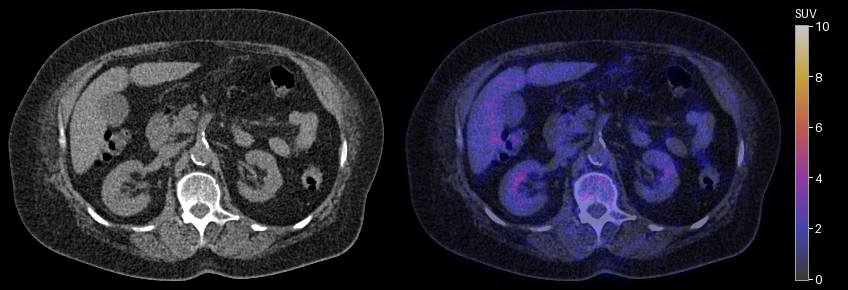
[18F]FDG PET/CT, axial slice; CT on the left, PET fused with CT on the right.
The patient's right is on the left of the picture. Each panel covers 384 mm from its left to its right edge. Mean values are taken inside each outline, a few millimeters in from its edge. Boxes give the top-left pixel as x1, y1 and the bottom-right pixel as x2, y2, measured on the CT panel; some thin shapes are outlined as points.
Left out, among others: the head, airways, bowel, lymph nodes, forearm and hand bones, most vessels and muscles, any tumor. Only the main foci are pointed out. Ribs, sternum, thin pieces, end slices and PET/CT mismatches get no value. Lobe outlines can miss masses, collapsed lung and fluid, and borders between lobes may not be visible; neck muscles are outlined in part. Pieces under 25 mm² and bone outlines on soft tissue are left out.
Abdomen.
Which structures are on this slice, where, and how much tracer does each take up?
| Structure | Location | Uptake |
|---|---|---|
| gallbladder | x1=101 y1=94 x2=129 y2=127 | SUVmean 1.6 |
| left kidney | x1=236 y1=151 x2=281 y2=200 | SUVmean 1.9 |
| right kidney | x1=102 y1=160 x2=151 y2=216 | SUVmean 2.0 |
| liver | outline 159,61 189,61 200,65 178,79 149,87 130,82 123,90 104,96 100,105 107,123 103,147 94,164 84,173 76,173 71,164 70,123 82,92 110,68 124,66 129,71 141,63 | SUVmean 2.0 |
| pancreas | x1=168 y1=105 x2=194 y2=133 | SUVmean 1.5 |
| stomach | x1=212 y1=68 x2=227 y2=80 | - |
| aorta | x1=190 y1=143 x2=212 y2=164 | SUVmean 1.4 |
| inferior vena cava | x1=159 y1=143 x2=178 y2=159 | - |
| left deep back muscles | x1=208 y1=223 x2=267 y2=256 | SUVmean 0.8 |
| right deep back muscles | x1=136 y1=226 x2=197 y2=259 | SUVmean 0.9 |
| right psoas | x1=165 y1=191 x2=174 y2=213 | - |
| vertebra | x1=177 y1=173 x2=238 y2=235 | SUVmean 2.3 |
| right ribs | x1=59 y1=129 x2=64 y2=145 and x1=88 y1=209 x2=109 y2=225 and x1=133 y1=226 x2=154 y2=230 | - |
| left ribs | x1=341 y1=141 x2=346 y2=167 and x1=293 y1=217 x2=309 y2=228 and x1=252 y1=225 x2=264 y2=230 | - |